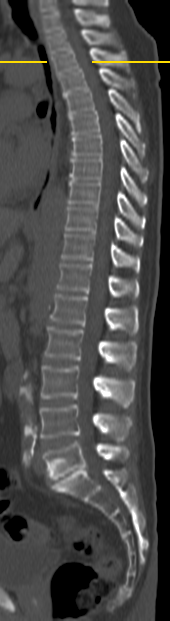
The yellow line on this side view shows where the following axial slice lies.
The line crosses the T3 vertebral body.
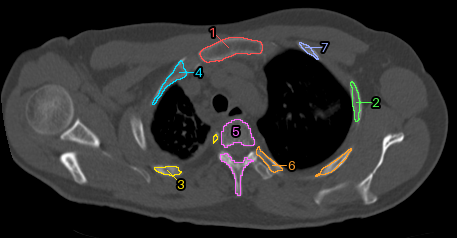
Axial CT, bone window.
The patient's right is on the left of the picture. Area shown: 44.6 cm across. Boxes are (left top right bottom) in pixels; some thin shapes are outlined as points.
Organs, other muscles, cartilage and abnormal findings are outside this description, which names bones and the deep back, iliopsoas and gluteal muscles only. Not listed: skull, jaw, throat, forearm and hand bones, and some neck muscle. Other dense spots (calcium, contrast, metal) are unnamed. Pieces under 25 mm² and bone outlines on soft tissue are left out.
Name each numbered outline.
1: sternum
2: left rib 3
3: right rib 3
4: right rib 1
5: T3
6: left rib 4
7: left rib 2
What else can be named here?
Part of T4: (248 151 271 178)
Right rib 2: (131 118 146 147)
Right humerus: (26 85 74 134)
Left scapula: outline 390,133 402,133 403,139 388,147 371,179 369,191 375,197 374,201 365,203 355,190 346,189 326,195 320,203 316,201 318,192 334,186 337,181 368,175 380,158 383,138
Right scapula: outline 75,117 96,135 99,149 144,171 148,181 143,174 97,150 86,150 81,154 80,164 87,182 76,181 60,160 61,155 74,145 58,135
Left paraspinal muscles: (244 171 274 196)
Right paraspinal muscles: (197 166 233 195)